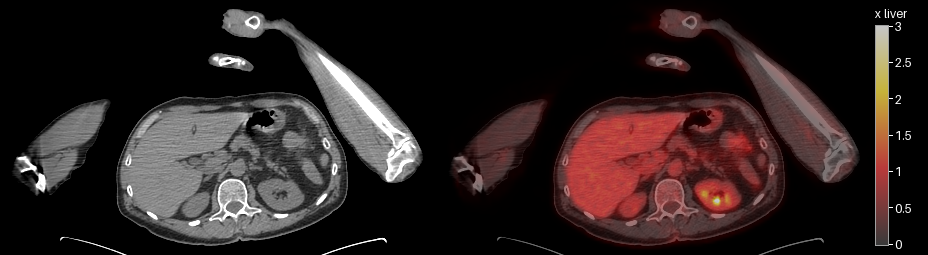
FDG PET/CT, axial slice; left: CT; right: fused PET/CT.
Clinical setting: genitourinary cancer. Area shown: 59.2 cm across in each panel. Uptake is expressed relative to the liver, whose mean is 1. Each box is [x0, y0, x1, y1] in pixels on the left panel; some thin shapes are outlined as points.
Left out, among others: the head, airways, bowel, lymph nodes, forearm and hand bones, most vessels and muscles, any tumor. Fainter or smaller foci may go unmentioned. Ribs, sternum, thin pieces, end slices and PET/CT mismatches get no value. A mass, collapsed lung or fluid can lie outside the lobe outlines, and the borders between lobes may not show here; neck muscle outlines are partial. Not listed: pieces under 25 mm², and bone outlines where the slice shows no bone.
Abdomen.
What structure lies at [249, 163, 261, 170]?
Left adrenal gland.
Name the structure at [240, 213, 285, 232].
Left deep back muscles, mean uptake 0.2 times the liver's.
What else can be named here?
Stomach: [246, 109, 285, 133]; mean uptake 0.5 times the liver's
Right humerus: outline 20,157 26,157 36,168 36,171 43,175 45,180 43,190 37,187 38,177 33,171 22,171 20,169; mean uptake 0.2 times the liver's
Vertebra: [209, 178, 260, 220]; mean uptake 0.6 times the liver's
Portal and splenic vein: [202, 157, 217, 165] and [253, 157, 255, 162]
Right psoas: [212, 198, 217, 208]
Right deep back muscles: [184, 219, 233, 235]; mean uptake 0.2 times the liver's
Liver: [129, 112, 249, 217]; mean uptake on this slice 1.0 times the whole liver's mean
Left ribs: [322, 138, 329, 148] and [332, 163, 336, 173] and [317, 194, 326, 204] and [275, 213, 287, 217]
Right adrenal gland: [203, 175, 213, 183]
Right kidney: [184, 194, 207, 216]; mean uptake 1.0 times the liver's
Aorta: [228, 161, 245, 176]; mean uptake 0.8 times the liver's
Pancreas: [231, 135, 259, 157] and [266, 158, 286, 175]; mean uptake 0.7 times the liver's
Right ribs: [126, 154, 130, 164] and [127, 185, 131, 195] and [147, 211, 157, 218] and [188, 221, 198, 224]
Left psoas: [251, 188, 254, 200]
Left humerus: [386, 141, 415, 180]; mean uptake 0.1 times the liver's
Left kidney: [256, 178, 303, 210]; mean uptake 1.2 times the liver's
Inferior vena cava: [205, 166, 220, 174]
Increased uptake in or close to the left kidney lies at [276, 197, 282, 203]; peak over 3 x liver, where the scale ends.